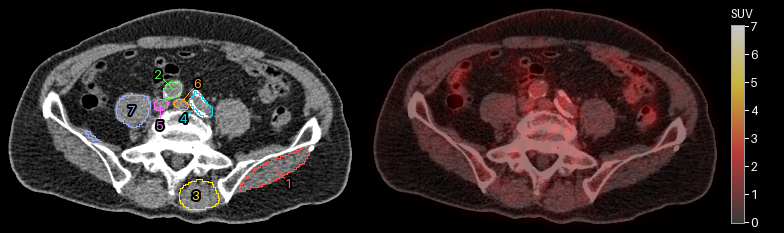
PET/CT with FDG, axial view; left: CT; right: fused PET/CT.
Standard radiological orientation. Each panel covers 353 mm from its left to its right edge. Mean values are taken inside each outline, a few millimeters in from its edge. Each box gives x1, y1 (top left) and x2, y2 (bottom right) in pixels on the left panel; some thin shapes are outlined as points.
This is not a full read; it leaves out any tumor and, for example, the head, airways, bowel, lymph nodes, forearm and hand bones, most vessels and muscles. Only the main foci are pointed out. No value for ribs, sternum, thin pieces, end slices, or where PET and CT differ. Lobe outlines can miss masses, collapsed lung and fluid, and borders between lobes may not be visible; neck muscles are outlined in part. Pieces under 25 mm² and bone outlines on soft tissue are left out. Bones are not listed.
The slice passes through the pelvis.
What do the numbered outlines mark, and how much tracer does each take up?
1: left gluteus medius, SUVmean 0.6
2: right common iliac artery, SUVmean 1.9
3: left deep back muscles, SUVmean 0.8
4: left iliac artery, SUVmean 1.9
5: right common iliac vein
6: left common iliac vein
7: right psoas and iliacus, SUVmean 0.9
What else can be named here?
Right deep back muscles: x1=129 y1=173 x2=167 y2=204; SUVmean 0.8
Right gluteus medius: outline 49,121 55,122 98,156 107,173 104,180 66,157 46,129; SUVmean 0.7
Left psoas: x1=216 y1=99 x2=248 y2=135; SUVmean 0.9
Left iliacus: x1=245 y1=145 x2=276 y2=157